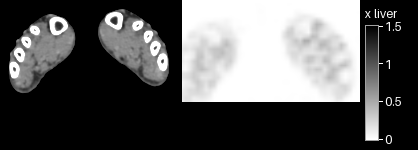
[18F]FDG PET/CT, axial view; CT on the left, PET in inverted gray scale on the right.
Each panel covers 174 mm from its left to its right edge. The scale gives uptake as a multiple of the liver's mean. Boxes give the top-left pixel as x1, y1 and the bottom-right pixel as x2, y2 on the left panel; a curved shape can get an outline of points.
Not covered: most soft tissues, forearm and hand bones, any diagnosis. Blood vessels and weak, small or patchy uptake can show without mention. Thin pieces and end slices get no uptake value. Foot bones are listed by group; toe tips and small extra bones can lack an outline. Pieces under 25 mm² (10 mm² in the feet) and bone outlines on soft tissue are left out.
Ankle or foot level.
The left metatarsal bones are at x1=144 y1=31 x2=166 y2=70 and x1=105 y1=12 x2=122 y2=29 and x1=132 y1=21 x2=142 y2=30, mean uptake 0.1 times the liver's. Right metatarsal bones, x1=10 y1=37 x2=30 y2=78 and x1=49 y1=17 x2=67 y2=35 and x1=30 y1=26 x2=39 y2=34, mean uptake 0.1 times the liver's.